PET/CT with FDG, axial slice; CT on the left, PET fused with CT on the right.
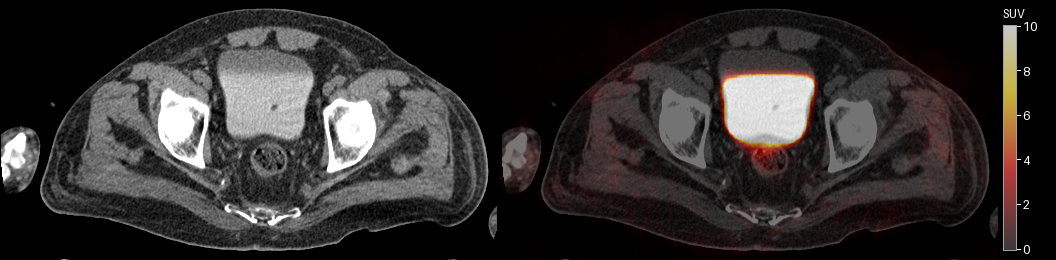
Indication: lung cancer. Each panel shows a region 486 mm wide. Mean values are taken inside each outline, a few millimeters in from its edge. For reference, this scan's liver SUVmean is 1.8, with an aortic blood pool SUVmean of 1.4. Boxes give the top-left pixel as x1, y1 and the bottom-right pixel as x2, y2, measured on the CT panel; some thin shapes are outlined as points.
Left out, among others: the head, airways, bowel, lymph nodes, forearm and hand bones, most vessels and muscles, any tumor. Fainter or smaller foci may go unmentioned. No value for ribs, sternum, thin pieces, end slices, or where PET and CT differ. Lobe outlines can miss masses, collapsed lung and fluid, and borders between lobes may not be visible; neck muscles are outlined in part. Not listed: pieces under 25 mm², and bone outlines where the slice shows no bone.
Pelvic level.
| Structure | Location | Uptake |
|---|---|---|
| urinary bladder | x1=272 y1=55 x2=301 y2=77 and x1=275 y1=81 x2=286 y2=86 | peak above SUV 10, the top of the scale |
| left external iliac or femoral artery | x1=334 y1=75 x2=345 y2=85 | - |
| right external iliac or femoral artery | x1=192 y1=69 x2=203 y2=80 | - |
| left external iliac or femoral vein | x1=323 y1=81 x2=334 y2=94 | - |
| right external iliac or femoral vein | x1=201 y1=75 x2=211 y2=89 | - |
| left gluteus maximus | outline 428,170 448,173 450,189 447,194 365,200 346,206 322,222 303,220 312,207 343,187 361,181 416,177 | SUVmean 0.3 |
| right gluteus maximus | outline 94,153 129,172 188,187 230,215 233,222 231,225 217,225 159,197 84,185 80,172 87,158 | SUVmean 0.3 |
| left gluteus medius | x1=403 y1=123 x2=444 y2=169 | SUVmean 0.6 |
| right gluteus medius | x1=87 y1=100 x2=133 y2=162 | SUVmean 0.5 |
| left gluteus minimus | outline 408,109 413,112 413,122 387,151 375,154 388,127 | SUVmean 0.2 |
| right gluteus minimus | outline 131,100 153,127 165,151 154,151 124,122 127,103 | SUVmean 0.2 |
| left iliopsoas | x1=338 y1=73 x2=390 y2=99 | SUVmean 0.0 |
| right iliopsoas | x1=146 y1=66 x2=202 y2=99 | SUVmean 0.0 |
| left ilium and acetabulum | x1=324 y1=97 x2=375 y2=171 | SUVmean 0.0 |
| right ilium and acetabulum | x1=158 y1=88 x2=208 y2=167 | SUVmean 0.0 |
| sacrum | outline 227,205 234,206 241,212 261,208 271,209 282,215 297,208 300,214 282,217 272,225 269,224 268,217 258,217 257,221 252,222 235,211 227,211 | SUVmean 0.1 |
On PET there is increased uptake at x1=232 y1=74 x2=313 y2=150, in or next to the urinary bladder (peak above SUV 10, the top of the scale).
There is increased uptake at x1=220 y1=76 x2=240 y2=142 (peak above SUV 10, the top of the scale).